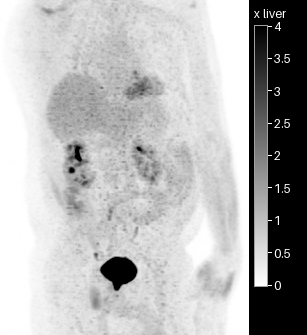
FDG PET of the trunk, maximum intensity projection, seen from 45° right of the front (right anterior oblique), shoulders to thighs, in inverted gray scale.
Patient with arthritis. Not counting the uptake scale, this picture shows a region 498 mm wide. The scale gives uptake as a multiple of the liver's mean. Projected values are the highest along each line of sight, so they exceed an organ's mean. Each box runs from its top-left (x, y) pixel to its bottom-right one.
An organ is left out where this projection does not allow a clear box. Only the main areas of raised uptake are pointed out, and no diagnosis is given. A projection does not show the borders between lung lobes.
Organs that stand out:
- Heart: (94, 58) to (168, 104); peak uptake 3.0 times the liver's mean
- Liver: (44, 69) to (151, 143); projected value about 1.3 x the liver's mean
- Right kidney: (60, 129) to (100, 191); peak above 4 times the liver's mean, the top of the scale
- Left kidney: (126, 131) to (165, 188); peak above 4 times the liver's mean, the top of the scale
- Urinary bladder: (97, 255) to (141, 291); peak above 4 times the liver's mean, the top of the scale
There is a focus of increased uptake in or next to an arm or hand (peak uptake 1.9 times the liver's mean), at (41, 7) to (55, 14).